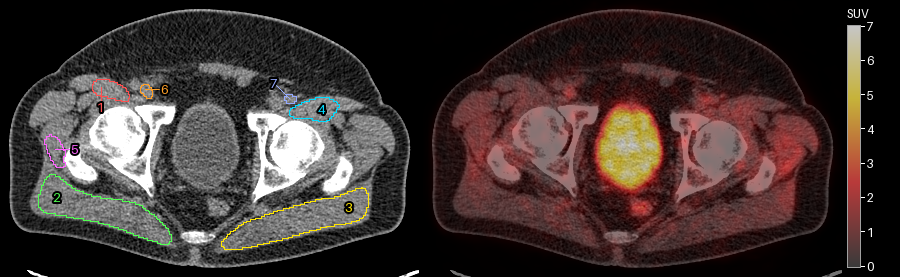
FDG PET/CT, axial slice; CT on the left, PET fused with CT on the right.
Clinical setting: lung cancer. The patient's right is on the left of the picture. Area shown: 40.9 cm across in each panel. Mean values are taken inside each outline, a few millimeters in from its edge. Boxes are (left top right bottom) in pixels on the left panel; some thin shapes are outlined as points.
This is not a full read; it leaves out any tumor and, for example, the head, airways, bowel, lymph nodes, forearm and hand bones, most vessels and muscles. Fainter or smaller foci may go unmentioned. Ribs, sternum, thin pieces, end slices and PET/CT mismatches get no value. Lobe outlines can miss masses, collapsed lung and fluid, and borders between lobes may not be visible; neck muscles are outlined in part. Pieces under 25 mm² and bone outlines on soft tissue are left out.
Pelvis.
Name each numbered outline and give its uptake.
1: right iliopsoas, SUVmean 0.8
2: right gluteus maximus, SUVmean 0.8
3: left gluteus maximus, SUVmean 0.8
4: left iliopsoas, SUVmean 1.3
5: right gluteus medius, SUVmean 1.4
6: right femoral vein
7: left femoral artery
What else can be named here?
Urinary bladder: (172 102 238 188); peak above SUV 7, the top of the scale
Right femoral artery: (130 79 140 90)
Left external iliac or femoral vein: (269 96 285 109)
Left hip bone around the acetabulum: (247 113 303 201); SUVmean 1.0
Right hip bone around the acetabulum: outline 141,105 174,105 176,110 172,120 159,128 152,144 149,154 152,186 149,193 110,163 113,157 131,153 140,144 143,131 143,138 146,138 149,127 133,113 135,107; SUVmean 0.8
Coccyx or lowest sacrum: (184 231 206 243)
Left femur: (270 120 324 173) and (324 156 352 192); SUVmean 0.5
Right femur: (64 106 144 181); SUVmean 0.7